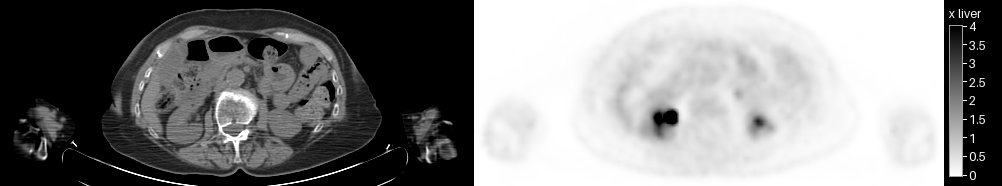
[18F]FDG PET/CT, axial view; left: CT; right: PET, darker meaning more uptake.
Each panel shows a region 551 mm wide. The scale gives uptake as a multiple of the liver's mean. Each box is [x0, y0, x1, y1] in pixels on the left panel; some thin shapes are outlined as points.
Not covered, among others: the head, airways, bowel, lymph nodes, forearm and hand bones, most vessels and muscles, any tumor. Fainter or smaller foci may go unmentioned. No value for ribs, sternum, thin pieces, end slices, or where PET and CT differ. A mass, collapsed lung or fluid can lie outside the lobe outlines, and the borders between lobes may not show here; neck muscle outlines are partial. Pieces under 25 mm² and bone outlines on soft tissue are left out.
Abdomen.
Anatomy and uptake:
- Left kidney: [269, 110, 301, 137]; mean uptake 1.7 times the liver's
- Right kidney: [166, 104, 202, 143]; mean uptake 2.1 times the liver's
- Liver: [141, 74, 161, 133]; here 0.9 times the whole liver's mean
- Pancreas: [200, 56, 252, 80]; mean uptake 0.8 times the liver's
- Stomach: [207, 37, 240, 59]; mean uptake 0.7 times the liver's
- Aorta: [226, 70, 243, 87]; mean uptake 0.9 times the liver's
- Inferior vena cava: [214, 80, 225, 91]
- Left deep back muscles: [242, 140, 287, 166]; mean uptake 0.4 times the liver's
- Right deep back muscles: [181, 146, 233, 166]; mean uptake 0.4 times the liver's
- Left psoas: [257, 104, 266, 128]
- Right psoas: [205, 112, 212, 134]
- Vertebra: [215, 95, 254, 162]; mean uptake 0.8 times the liver's
- Right ribs: [145, 68, 150, 76] and [140, 82, 143, 89] and [135, 104, 138, 115]
- Left ribs: [333, 72, 337, 81] and [337, 87, 341, 93] and [333, 105, 338, 115] and [314, 123, 321, 132]
On PET there is increased uptake at [279, 116, 290, 128], in or next to the left kidney (peak uptake 3.6 times the liver's mean). On PET there is increased uptake at [177, 108, 204, 136], in or next to the right kidney (peak above 4 times the liver's mean, the top of the scale).